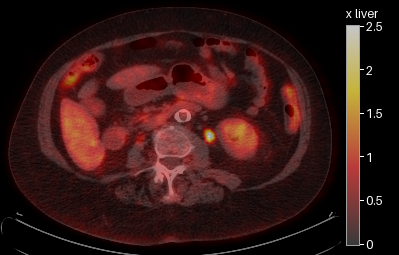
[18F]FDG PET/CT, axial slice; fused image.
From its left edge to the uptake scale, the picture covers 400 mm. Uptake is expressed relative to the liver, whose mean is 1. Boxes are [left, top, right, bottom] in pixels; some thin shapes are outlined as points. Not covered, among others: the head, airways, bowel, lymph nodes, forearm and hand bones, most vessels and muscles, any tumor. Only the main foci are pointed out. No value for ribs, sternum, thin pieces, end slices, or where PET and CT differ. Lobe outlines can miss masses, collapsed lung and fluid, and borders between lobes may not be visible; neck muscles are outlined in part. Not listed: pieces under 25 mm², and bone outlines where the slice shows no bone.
The slice passes through the abdomen.
Outlined structures:
Gallbladder: [81, 97, 104, 115]; about 0.7 x liver
Left kidney: [215, 119, 257, 159]; about 1.1 x liver
Liver: [60, 98, 104, 170] and [107, 65, 158, 88] and [78, 80, 95, 97]; here 1.0 times the whole liver's mean
Pancreas: [128, 117, 143, 125]
Stomach with its contents: [123, 64, 226, 107]; about 0.5 x liver
Aorta: [174, 110, 190, 120]
Left paraspinal muscles: [176, 175, 220, 205]; about 0.3 x liver
Right paraspinal muscles: [117, 177, 165, 206]; about 0.2 x liver
Left psoas muscle: [193, 140, 208, 166]; about 0.3 x liver
Right psoas muscle: [128, 143, 143, 167]; about 0.3 x liver
Vertebrae (parts of two levels): [154, 126, 192, 158] and outline 157,162 170,171 176,167 185,166 171,180 172,193 169,192 168,180 163,172 160,172 156,178 148,169 135,175 and [158, 174, 162, 179]; about 0.5 x liver
On PET there is increased uptake at [206, 131, 212, 139], in or next to the left kidney (peak above the display maximum of 2.5 x liver).